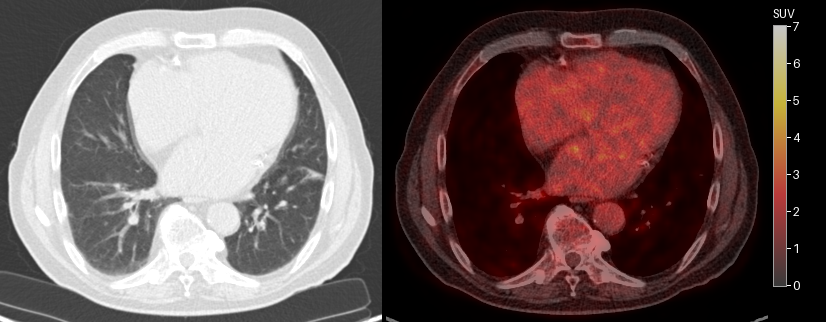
PET/CT with FDG, axial slice (lung window); left: CT; right: fused PET/CT.
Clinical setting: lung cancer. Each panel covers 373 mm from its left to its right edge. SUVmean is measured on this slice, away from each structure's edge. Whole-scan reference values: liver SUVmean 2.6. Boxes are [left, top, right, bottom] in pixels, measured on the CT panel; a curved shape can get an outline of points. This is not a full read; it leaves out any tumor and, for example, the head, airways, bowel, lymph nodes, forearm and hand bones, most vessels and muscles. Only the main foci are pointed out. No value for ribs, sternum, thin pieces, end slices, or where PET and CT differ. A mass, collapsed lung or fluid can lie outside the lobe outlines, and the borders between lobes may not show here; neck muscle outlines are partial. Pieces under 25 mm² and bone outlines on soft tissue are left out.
Chest.
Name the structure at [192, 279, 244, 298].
Left paraspinal muscles, mean SUV 0.8.
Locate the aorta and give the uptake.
At [206, 202, 239, 232]; mean SUV 1.9, below the liver.
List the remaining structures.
Sternum: [174, 33, 216, 47]
Right ventricle: [172, 51, 261, 112]; mean SUV 2.0, below the liver
Right ribs: [68, 62, 88, 93] and [52, 136, 59, 170] and [54, 191, 65, 222] and [65, 242, 88, 273] and outline 161,250 166,253 166,260 154,269 149,280 134,286 112,286 144,269
Left atrium: [165, 133, 253, 193]; mean SUV 2.1, below the liver
Right atrium: [129, 65, 197, 147]; mean SUV 2.1, below the liver
Left ventricle: [209, 76, 284, 158]; mean SUV 2.1, below the liver
Heart muscle: outline 262,65 273,66 287,74 293,83 296,109 284,141 270,155 257,159 258,151 279,129 285,113 285,91 279,80 270,75 260,76 248,86 236,104 211,112 211,106 243,74; mean SUV 1.5, below the liver
Upper lobe of the left lung: [265, 51, 327, 175]; mean SUV 0.6, well below the liver
Right scapula: [35, 207, 49, 225]
Right paraspinal muscles: [135, 279, 181, 298]; mean SUV 0.8
Left ribs: [300, 59, 314, 81] and [328, 123, 336, 159] and [322, 182, 333, 212] and [289, 234, 319, 273] and outline 209,251 213,251 215,258 225,267 256,284 245,286 224,281 222,274 208,265 206,255
Lower lobe of the right lung: [61, 166, 177, 276]; mean SUV 0.8, well below the liver
Vertebrae (parts of two levels): [152, 208, 219, 282] and [180, 276, 193, 289]; mean SUV 1.6
Middle lobe of the right lung: [60, 54, 150, 172]; mean SUV 0.5, well below the liver
Lower lobe of the left lung: [225, 166, 325, 275]; mean SUV 0.6, well below the liver